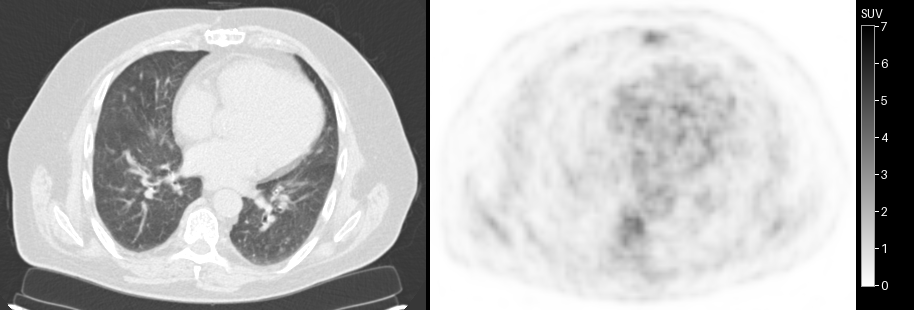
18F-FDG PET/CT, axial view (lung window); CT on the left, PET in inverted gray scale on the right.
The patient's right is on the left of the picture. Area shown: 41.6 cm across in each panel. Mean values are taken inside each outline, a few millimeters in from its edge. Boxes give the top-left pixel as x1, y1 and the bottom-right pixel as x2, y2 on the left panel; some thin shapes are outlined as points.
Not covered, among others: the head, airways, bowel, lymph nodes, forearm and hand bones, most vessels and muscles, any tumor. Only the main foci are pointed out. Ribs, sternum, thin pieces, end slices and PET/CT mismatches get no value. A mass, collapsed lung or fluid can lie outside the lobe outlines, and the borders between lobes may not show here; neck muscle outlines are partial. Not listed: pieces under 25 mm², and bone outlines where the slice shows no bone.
The slice passes through the chest.
| Structure | Location | Uptake |
|---|---|---|
| lower lobe of the left lung | x1=230 y1=164 x2=336 y2=266 | mean SUV 0.7 |
| lower lobe of the right lung | x1=93 y1=124 x2=202 y2=252 | mean SUV 0.7 |
| middle lobe of the right lung | x1=98 y1=50 x2=208 y2=149 | mean SUV 0.5 |
| upper lobe of the left lung | outline 293,54 302,57 316,71 328,90 336,113 337,157 336,163 315,164 297,172 286,172 310,149 324,123 323,102 312,82 301,72 | mean SUV 0.7 |
| heart muscle | outline 287,81 300,82 311,88 319,102 319,124 308,146 294,160 267,169 263,166 263,159 294,144 306,127 309,120 306,98 297,90 286,90 259,117 250,117 240,110 257,101 270,88 | mean SUV 1.5 |
| left atrium | x1=189 y1=136 x2=260 y2=183 | mean SUV 1.6 |
| right atrium | x1=176 y1=85 x2=215 y2=138 | mean SUV 1.8 |
| left ventricle | x1=233 y1=91 x2=308 y2=160 | mean SUV 1.6 |
| right ventricle | x1=216 y1=62 x2=289 y2=110 | mean SUV 1.4 |
| aorta | x1=213 y1=190 x2=242 y2=217 and x1=213 y1=110 x2=231 y2=133 | mean SUV 1.8 |
| left paraspinal muscles | x1=203 y1=265 x2=246 y2=286 | mean SUV 1.3 |
| right paraspinal muscles | x1=149 y1=261 x2=192 y2=278 | mean SUV 1.0 |
| left scapula | x1=335 y1=213 x2=359 y2=240 | - |
| right scapula | outline 55,208 66,216 73,230 80,238 81,244 59,224 55,215 | - |
| sternum | x1=207 y1=29 x2=244 y2=45 | - |
| vertebrae (parts of two levels) | outline 198,210 209,211 214,216 217,224 214,249 228,262 229,270 214,261 198,263 185,257 167,261 169,256 184,248 200,256 212,250 205,238 187,243 184,237 190,214 and x1=195 y1=265 x2=200 y2=277 | mean SUV 2.8 |
| right ribs | x1=93 y1=74 x2=111 y2=109 and x1=84 y1=127 x2=92 y2=158 and x1=83 y1=173 x2=91 y2=200 and outline 93,221 97,222 98,226 105,231 105,234 114,244 118,255 122,258 115,257 104,246 96,234 | - |
| left ribs | x1=335 y1=94 x2=345 y2=130 and x1=338 y1=150 x2=346 y2=178 and x1=323 y1=191 x2=334 y2=221 and x1=276 y1=239 x2=316 y2=272 | - |